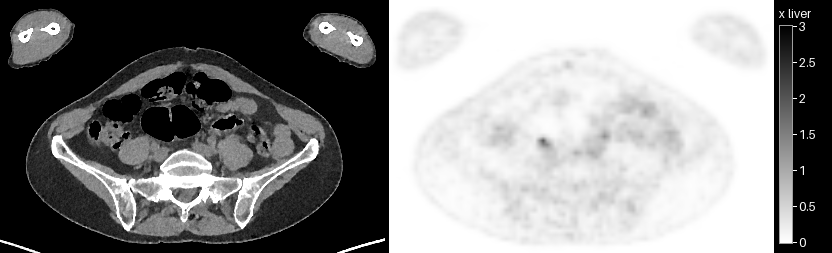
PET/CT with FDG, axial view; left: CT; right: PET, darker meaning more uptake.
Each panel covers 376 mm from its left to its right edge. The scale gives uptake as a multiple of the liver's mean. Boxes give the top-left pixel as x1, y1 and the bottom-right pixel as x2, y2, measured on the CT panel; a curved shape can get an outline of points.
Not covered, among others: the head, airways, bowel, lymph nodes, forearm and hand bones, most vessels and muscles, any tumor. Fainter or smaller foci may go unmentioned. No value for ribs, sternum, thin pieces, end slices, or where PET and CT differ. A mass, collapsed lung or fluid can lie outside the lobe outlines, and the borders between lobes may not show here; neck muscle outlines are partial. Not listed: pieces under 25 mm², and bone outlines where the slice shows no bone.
Pelvic level.
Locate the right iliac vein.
At x1=151 y1=147 x2=166 y2=161.
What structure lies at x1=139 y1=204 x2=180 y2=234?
Right deep back muscles, mean uptake 0.2 times the liver's.
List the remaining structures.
Left psoas: x1=217 y1=138 x2=250 y2=168; mean uptake 0.2 times the liver's
Left iliac artery: x1=207 y1=136 x2=216 y2=148
Sacrum: x1=128 y1=172 x2=242 y2=222; mean uptake 0.4 times the liver's
Right ilium: outline 54,135 61,135 68,150 83,163 109,177 125,180 134,201 134,222 130,231 123,228 117,217 116,203 101,180 51,153; mean uptake 0.4 times the liver's
Left ilium: outline 311,138 316,138 319,143 316,157 271,180 257,195 250,220 240,228 234,211 243,180 279,168 296,157; mean uptake 0.4 times the liver's
Left iliacus: x1=248 y1=164 x2=275 y2=175
Right gluteus medius: outline 64,162 98,179 109,192 113,206 108,206 83,181 74,177 65,168; mean uptake 0.2 times the liver's
Right iliacus: x1=87 y1=161 x2=116 y2=174
Left deep back muscles: x1=190 y1=206 x2=230 y2=234; mean uptake 0.2 times the liver's
Vertebra: x1=160 y1=151 x2=210 y2=171; mean uptake 0.5 times the liver's
Left iliac vein: x1=193 y1=141 x2=213 y2=157
Right psoas: x1=119 y1=138 x2=150 y2=163; mean uptake 0.2 times the liver's
Left gluteus medius: outline 301,164 304,164 303,169 295,177 274,192 266,202 257,205 257,199 265,187; mean uptake 0.1 times the liver's
Right iliac artery: x1=151 y1=142 x2=158 y2=149